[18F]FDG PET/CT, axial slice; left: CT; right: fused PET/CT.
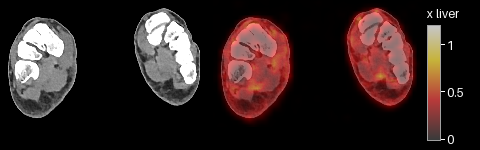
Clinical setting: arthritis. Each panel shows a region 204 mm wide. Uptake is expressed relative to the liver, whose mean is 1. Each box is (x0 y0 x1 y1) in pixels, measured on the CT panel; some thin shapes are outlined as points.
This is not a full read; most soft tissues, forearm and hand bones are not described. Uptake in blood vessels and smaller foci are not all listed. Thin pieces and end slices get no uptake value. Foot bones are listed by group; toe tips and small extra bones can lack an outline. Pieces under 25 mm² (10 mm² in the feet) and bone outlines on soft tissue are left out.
Ankle or foot level.
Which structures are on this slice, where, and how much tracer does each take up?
[{"structure": "left tarsal and metatarsal bones", "location": "(146 12 196 84)", "uptake": "about 0.1 x liver"}, {"structure": "right tarsal bones", "location": "(16 23 62 84)", "uptake": "about 0.2 x liver"}]